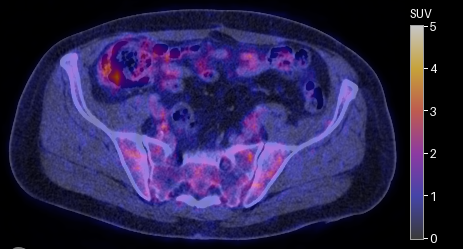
18F-FDG PET/CT, axial slice; fused image.
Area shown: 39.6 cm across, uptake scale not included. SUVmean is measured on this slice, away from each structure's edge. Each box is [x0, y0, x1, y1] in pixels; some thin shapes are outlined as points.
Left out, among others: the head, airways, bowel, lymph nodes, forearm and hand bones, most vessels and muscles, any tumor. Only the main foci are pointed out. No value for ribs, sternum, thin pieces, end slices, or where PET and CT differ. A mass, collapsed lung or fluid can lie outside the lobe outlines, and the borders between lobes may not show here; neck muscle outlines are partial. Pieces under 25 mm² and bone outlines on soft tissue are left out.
Pelvis.
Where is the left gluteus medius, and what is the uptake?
Outline 358,102 365,109 363,142 358,158 338,170 312,174 275,188 276,180 293,160 304,152 325,145 344,127 350,111; SUVmean 0.7.
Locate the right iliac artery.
At [150, 94, 158, 101].
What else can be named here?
Left ilium: outline 344,79 351,80 357,90 338,124 323,138 292,154 264,195 245,207 244,200 252,187 265,143 297,145 323,131 335,116; SUVmean 1.6
Left iliopsoas: [258, 86, 337, 142]; SUVmean 0.8
Right ilium: outline 68,52 77,54 78,76 89,110 108,126 143,137 141,145 148,163 149,199 142,198 133,187 112,139 76,107 70,79 61,65 62,57; SUVmean 1.5
Right gluteus minimus: outline 61,74 66,77 69,96 78,113 97,128 103,138 85,130 70,118 62,101; SUVmean 0.7
Right gluteus medius: [41, 83, 121, 174]; SUVmean 0.7
Left iliac artery: [255, 105, 261, 111]
Sacrum: [144, 137, 260, 207] and [176, 194, 220, 207]; SUVmean 1.5
Right deep back muscles: [161, 200, 194, 218]; SUVmean 0.8
Left iliac vein: [247, 117, 260, 133]
Left deep back muscles: [207, 208, 231, 221]; SUVmean 0.8
Right iliopsoas: [82, 80, 151, 130]; SUVmean 0.8
Right iliac vein: [152, 103, 164, 118]
Right gluteus maximus: outline 44,152 132,192 154,209 154,215 141,215 114,202 59,184 42,167 41,154; SUVmean 0.6
Left gluteus maximus: outline 338,177 345,177 348,187 329,201 282,211 261,221 245,219 250,212 281,192 308,188; SUVmean 0.6